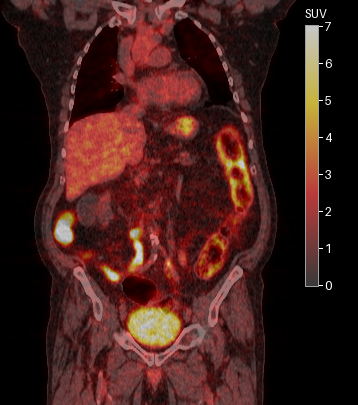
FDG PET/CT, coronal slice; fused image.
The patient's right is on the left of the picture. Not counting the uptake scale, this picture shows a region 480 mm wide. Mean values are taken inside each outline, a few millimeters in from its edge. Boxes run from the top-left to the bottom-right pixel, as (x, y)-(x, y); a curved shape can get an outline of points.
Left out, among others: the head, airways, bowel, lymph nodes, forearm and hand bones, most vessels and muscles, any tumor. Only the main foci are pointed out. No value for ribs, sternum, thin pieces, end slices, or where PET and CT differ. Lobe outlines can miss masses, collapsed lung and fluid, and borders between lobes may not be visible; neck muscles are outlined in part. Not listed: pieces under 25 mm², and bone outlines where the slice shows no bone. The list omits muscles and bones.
The plane lies in the middle of the trunk.
The bladder is at (128, 311)-(179, 348), peak above the display maximum of SUV 7. Right kidney: (97, 191)-(111, 224). Liver (65, 112)-(146, 200): mean SUV 2.7. Lower lobe of the right lung at outline (112, 103) (116, 103) (114, 110) (89, 113) (68, 125) (72, 111) (86, 109) (87, 107) (97, 107) (98, 105) (111, 105). Middle lobe of the right lung, (72, 77)-(122, 110), mean SUV 0.5, well below the liver. Upper lobe of the left lung (174, 19)-(231, 104): mean SUV 0.5, well below the liver. Upper lobe of the right lung (76, 26)-(116, 85): mean SUV 0.5, well below the liver. Pancreas (178, 150)-(197, 164) and (134, 174)-(144, 183): mean SUV 1.3, below the liver. The stomach with its contents is at (164, 116)-(198, 140), mean SUV 3.3; in or next to it: SUV up to 5.3 here. The heart muscle is at (174, 69)-(199, 106), mean SUV 1.4, below the liver. Left atrium, (135, 73)-(175, 104), mean SUV 2.0, below the liver. The left ventricle is at (173, 77)-(188, 102), mean SUV 1.9, below the liver. The aorta is at (131, 30)-(160, 59) and (147, 225)-(160, 245), mean SUV 2.3, similar to the liver. Left iliac artery at outline (159, 247) (165, 249) (169, 260) (177, 272) (179, 282) (177, 282) (171, 275). Left external iliac artery: (186, 307)-(191, 312). Right iliac artery at outline (153, 247) (156, 249) (155, 260) (146, 269) (139, 271) (139, 268) (147, 261). The right external iliac artery is at (119, 302)-(125, 310). Left external iliac vein: (182, 309)-(189, 320). Right external iliac or femoral vein at (120, 307)-(126, 320). IVC, (120, 105)-(143, 126) and (127, 142)-(139, 160), mean SUV 2.0, below the liver. The portal or splenic vein is at (173, 157)-(179, 162). Pulmonary artery, (143, 47)-(169, 66), mean SUV 1.7, below the liver.
There is increased uptake outside the named organs at (54, 212)-(72, 243), (217, 141)-(249, 192), (129, 229)-(142, 271), (103, 266)-(118, 280), (229, 178)-(239, 203) and (207, 264)-(218, 275) (highest among them: peak above the display maximum of SUV 7).